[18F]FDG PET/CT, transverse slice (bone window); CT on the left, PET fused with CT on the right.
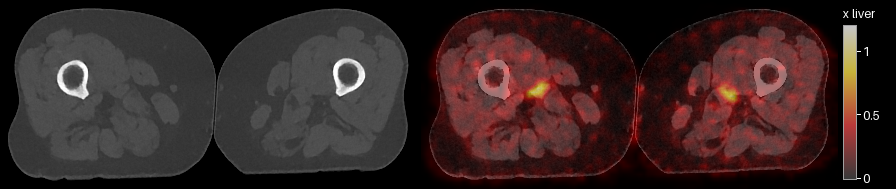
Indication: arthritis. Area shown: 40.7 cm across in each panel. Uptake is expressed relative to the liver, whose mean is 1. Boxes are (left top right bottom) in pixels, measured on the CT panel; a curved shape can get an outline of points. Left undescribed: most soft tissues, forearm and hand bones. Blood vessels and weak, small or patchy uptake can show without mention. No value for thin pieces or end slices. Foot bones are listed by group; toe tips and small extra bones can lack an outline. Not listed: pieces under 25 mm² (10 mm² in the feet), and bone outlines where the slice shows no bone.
Thigh level.
| Structure | Location | Uptake |
|---|---|---|
| left femur | (332 56 365 95) | mean uptake 0.2 times the liver's |
| right femur | (56 57 89 98) | mean uptake 0.2 times the liver's |